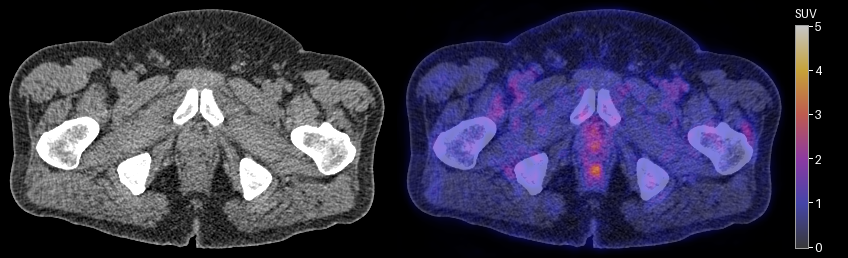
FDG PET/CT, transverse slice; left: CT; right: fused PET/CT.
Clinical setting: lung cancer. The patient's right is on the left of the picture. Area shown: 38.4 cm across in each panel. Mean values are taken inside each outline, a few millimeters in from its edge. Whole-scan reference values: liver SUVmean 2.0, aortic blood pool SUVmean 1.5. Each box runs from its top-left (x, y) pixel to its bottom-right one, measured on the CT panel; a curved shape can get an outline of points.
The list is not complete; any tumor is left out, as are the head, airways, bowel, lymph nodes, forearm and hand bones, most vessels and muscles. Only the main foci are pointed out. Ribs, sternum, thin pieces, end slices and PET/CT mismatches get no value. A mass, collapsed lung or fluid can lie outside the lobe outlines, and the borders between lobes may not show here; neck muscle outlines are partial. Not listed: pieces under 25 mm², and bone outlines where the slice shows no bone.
Pelvis.
Outlined structures:
Right femoral artery: (113, 72) to (120, 82)
Left gluteus maximus: (227, 177) to (354, 230); SUVmean 0.6
Right gluteus maximus: (30, 169) to (166, 223); SUVmean 0.6
Left iliopsoas: (289, 95) to (317, 120); SUVmean 0.8
Right iliopsoas: (79, 84) to (104, 114); SUVmean 1.1
Left ischium: (239, 158) to (271, 199); SUVmean 1.1
Left pubic body: (199, 87) to (223, 128); SUVmean 1.3
Right ischium: (118, 154) to (151, 194); SUVmean 1.1
Right pubic body: (173, 89) to (197, 125); SUVmean 1.3
Left femur: (290, 123) to (355, 174); SUVmean 1.0
Right femur: (37, 116) to (99, 169); SUVmean 1.1